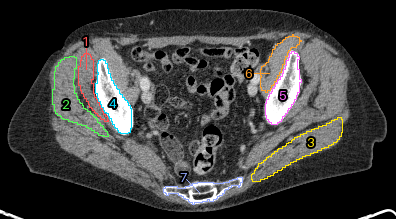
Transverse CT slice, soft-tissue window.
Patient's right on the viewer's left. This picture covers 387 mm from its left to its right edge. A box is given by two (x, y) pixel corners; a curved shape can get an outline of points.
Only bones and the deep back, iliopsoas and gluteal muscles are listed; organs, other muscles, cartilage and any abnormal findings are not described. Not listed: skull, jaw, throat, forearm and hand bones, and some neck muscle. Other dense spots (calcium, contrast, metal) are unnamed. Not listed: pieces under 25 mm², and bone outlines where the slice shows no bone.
Pelvic level.
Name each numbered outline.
1: right gluteus minimus
2: right gluteus medius
3: left gluteus maximus
4: right ilium
5: left ilium
6: left iliopsoas
7: sacrum
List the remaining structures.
Right gluteus maximus: outline (52, 119) (73, 125) (136, 162) (156, 180) (160, 192) (151, 192) (131, 179) (101, 169) (69, 152) (55, 136)
Left gluteus medius: (289, 49)-(344, 130)
Left gluteus minimus: (291, 49)-(316, 113)
Right iliopsoas: (97, 42)-(137, 99)